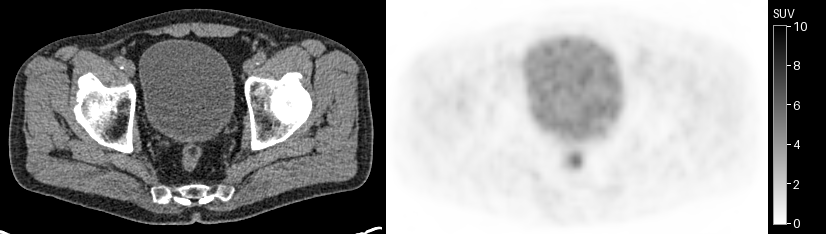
18F-FDG PET/CT, axial slice; CT on the left, PET in inverted gray scale on the right.
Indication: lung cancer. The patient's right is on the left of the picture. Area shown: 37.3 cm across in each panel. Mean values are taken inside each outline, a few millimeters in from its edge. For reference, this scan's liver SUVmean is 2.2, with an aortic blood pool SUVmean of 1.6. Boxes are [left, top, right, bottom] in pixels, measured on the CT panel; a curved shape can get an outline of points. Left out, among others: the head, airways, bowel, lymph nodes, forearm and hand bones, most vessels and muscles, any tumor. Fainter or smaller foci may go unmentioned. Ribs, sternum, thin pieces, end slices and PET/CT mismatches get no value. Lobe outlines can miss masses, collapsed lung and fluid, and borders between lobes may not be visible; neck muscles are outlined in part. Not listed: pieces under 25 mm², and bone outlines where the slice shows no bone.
Pelvis.
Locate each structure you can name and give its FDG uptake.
Structures:
- Urinary bladder: [140, 40, 234, 140]; peak SUV 5.0 in this picture
- Left external iliac or femoral artery: [253, 52, 266, 63]
- Right external iliac or femoral artery: [113, 55, 125, 68]
- Left external iliac or femoral vein: [243, 58, 256, 73]
- Right external iliac or femoral vein: [124, 60, 134, 76]
- Left gluteus maximus: [235, 143, 354, 204]; SUVmean 0.6
- Right gluteus maximus: outline 32,137 53,157 136,180 148,192 151,204 144,207 120,197 52,184 36,177 29,167 29,140; SUVmean 0.6
- Left gluteus medius: [290, 74, 353, 154]; SUVmean 0.8
- Right gluteus medius: [24, 77, 72, 150]; SUVmean 0.9
- Left gluteus minimus: outline 321,68 325,68 329,75 328,105 308,133 286,143 314,107 317,72; SUVmean 1.0
- Right gluteus minimus: outline 56,77 62,78 72,113 88,132 91,142 76,136 53,107 52,86; SUVmean 1.1
- Left iliopsoas: [260, 48, 314, 76]; SUVmean 0.9
- Right iliopsoas: [72, 52, 123, 85]; SUVmean 0.8
- Left ilium and acetabulum: [244, 72, 311, 150]; SUVmean 0.6
- Right ilium and acetabulum: [75, 72, 136, 151]; SUVmean 0.7
- Sacrum: [150, 185, 232, 204]; SUVmean 0.7
Increased uptake in or close to the urinary bladder lies at [146, 59, 175, 102], [190, 64, 207, 89] and [190, 98, 230, 130]; brightest of these: peak SUV 5.0 in this picture.
There is increased uptake outside the named organs at [185, 155, 194, 165] (peak SUV 5.3 in this picture).